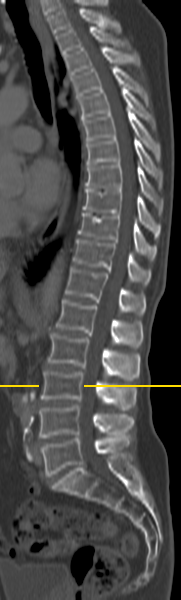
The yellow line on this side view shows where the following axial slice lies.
The line crosses the L3 vertebral body.
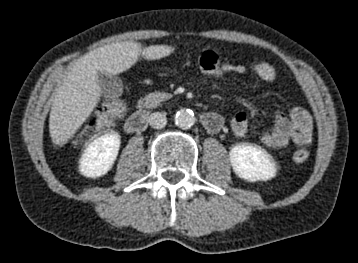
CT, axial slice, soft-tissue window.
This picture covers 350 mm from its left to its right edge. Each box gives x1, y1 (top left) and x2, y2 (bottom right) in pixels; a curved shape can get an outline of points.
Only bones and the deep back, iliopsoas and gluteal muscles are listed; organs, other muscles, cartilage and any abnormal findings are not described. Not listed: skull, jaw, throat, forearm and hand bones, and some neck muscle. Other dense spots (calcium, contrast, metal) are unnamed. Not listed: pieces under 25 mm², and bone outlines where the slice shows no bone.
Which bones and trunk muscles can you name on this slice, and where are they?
| Structure | Location |
|---|---|
| part of L2 | x1=158 y1=189 x2=165 y2=196 and x1=181 y1=190 x2=185 y2=196 |
| L3 vertebra | outline 167,132 185,133 194,140 197,176 223,190 223,194 219,194 206,188 189,191 183,185 178,186 172,222 172,197 168,186 159,186 154,190 155,194 152,186 124,189 152,171 153,141 |
| left deep back muscles | x1=179 y1=193 x2=245 y2=234 |
| right deep back muscles | x1=101 y1=192 x2=168 y2=231 |
| left psoas | x1=202 y1=140 x2=229 y2=183 |
| right psoas | x1=115 y1=138 x2=145 y2=180 |